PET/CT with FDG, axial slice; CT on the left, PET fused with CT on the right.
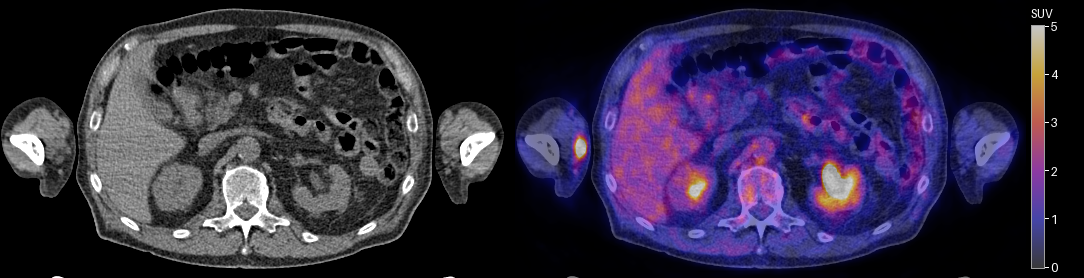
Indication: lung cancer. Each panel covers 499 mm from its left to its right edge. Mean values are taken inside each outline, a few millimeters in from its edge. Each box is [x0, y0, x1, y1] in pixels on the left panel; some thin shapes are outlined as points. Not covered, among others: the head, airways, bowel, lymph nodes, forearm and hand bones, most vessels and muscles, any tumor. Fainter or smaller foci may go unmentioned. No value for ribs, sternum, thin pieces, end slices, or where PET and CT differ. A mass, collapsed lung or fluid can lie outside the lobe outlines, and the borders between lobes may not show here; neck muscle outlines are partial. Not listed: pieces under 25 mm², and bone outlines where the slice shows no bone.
The slice passes through the abdomen.
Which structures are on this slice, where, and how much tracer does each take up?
| Structure | Location | Uptake |
|---|---|---|
| gallbladder | outline 138,72 145,77 151,96 170,109 165,118 154,118 144,107 144,94 134,82 134,75 | SUVmean about 2.0 |
| left kidney | [294, 165, 350, 213] | SUVmean about 3.5 |
| right kidney | [152, 163, 202, 210] | - |
| liver | [97, 43, 185, 222] | SUVmean about 2.1 |
| pancreas | [204, 92, 233, 125] | SUVmean about 1.2 |
| aorta | [235, 135, 260, 161] | SUVmean about 1.9 |
| inferior vena cava | [198, 132, 222, 151] | SUVmean about 1.3 |
| left deep back muscles | [251, 228, 339, 256] | SUVmean about 0.9 |
| right deep back muscles | [166, 231, 240, 253] | SUVmean about 1.2 |
| left psoas | [274, 199, 279, 207] | - |
| right psoas | [209, 194, 220, 210] | - |
| left humerus | [460, 132, 494, 165] | SUVmean about 0.6 |
| right humerus | [10, 133, 43, 164] | SUVmean about 0.3 |
| vertebra | [203, 166, 288, 238] | SUVmean about 1.9 |
| right ribs | [91, 112, 100, 128] and [91, 174, 100, 190] and [121, 217, 137, 228] and [174, 229, 188, 236] | - |
| left ribs | [408, 114, 416, 130] and [403, 175, 413, 193] and [358, 222, 374, 233] and [303, 232, 317, 241] | - |
Increased uptake in or close to the left kidney lies at [306, 163, 339, 202]; peak over SUV 5, where the scale ends. Increased uptake in or close to the right kidney lies at [173, 180, 190, 198]; peak over SUV 5, where the scale ends.
There is also increased uptake at [60, 138, 70, 157] (peak over SUV 5, where the scale ends), outside the named organs.